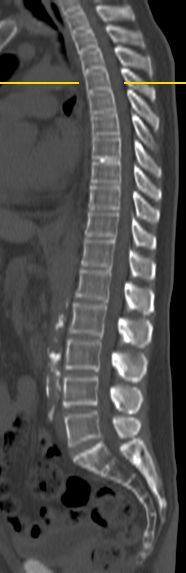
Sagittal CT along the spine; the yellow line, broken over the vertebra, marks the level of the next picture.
The line crosses the T5 vertebral body.
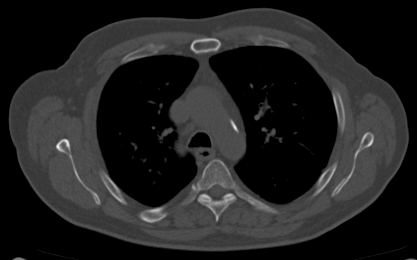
Transverse CT slice, bone window.
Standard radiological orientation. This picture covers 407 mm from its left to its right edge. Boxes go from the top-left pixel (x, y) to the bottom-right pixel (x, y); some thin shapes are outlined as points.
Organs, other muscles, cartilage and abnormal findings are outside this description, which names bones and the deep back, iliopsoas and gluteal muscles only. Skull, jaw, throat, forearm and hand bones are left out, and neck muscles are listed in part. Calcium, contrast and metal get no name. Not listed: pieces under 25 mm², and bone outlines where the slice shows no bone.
The T5 vertebra is at (197, 160) to (235, 189) and outline (231, 195) (236, 199) (219, 213) (216, 220) (213, 210) (197, 200) (201, 197) (218, 201) (229, 198). Part of T6: (223, 193) to (232, 197) and (200, 193) to (209, 197). Left 3rd rib at (268, 38) to (289, 48). Left 4th rib: (333, 92) to (344, 132). Left 5th rib: (311, 164) to (335, 197). The left 6th rib is at outline (236, 184) (243, 192) (277, 210) (278, 213) (256, 209) (236, 194) (234, 191). Right 3rd rib: (122, 47) to (147, 63). Right 4th rib at (102, 173) to (125, 203). Right 5th rib at (140, 207) to (167, 222). The right 6th rib is at (181, 187) to (199, 204). Sternum: (191, 37) to (220, 52). Left scapula: outline (367, 132) (372, 133) (373, 142) (358, 153) (351, 176) (340, 190) (333, 194) (335, 187) (350, 173) (354, 155) (363, 135). Right scapula at outline (61, 139) (68, 140) (77, 174) (83, 183) (96, 193) (99, 203) (94, 200) (90, 192) (76, 177) (69, 157) (56, 148) (56, 144). Left deep back muscles at (223, 204) to (262, 226). Right deep back muscles: (176, 207) to (212, 228).